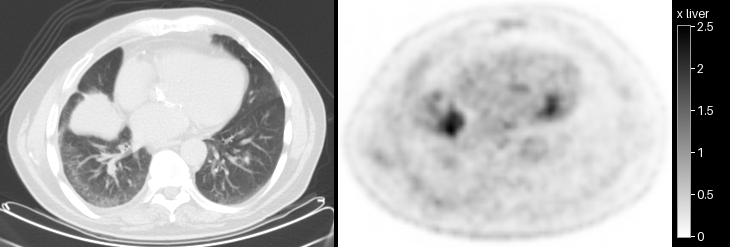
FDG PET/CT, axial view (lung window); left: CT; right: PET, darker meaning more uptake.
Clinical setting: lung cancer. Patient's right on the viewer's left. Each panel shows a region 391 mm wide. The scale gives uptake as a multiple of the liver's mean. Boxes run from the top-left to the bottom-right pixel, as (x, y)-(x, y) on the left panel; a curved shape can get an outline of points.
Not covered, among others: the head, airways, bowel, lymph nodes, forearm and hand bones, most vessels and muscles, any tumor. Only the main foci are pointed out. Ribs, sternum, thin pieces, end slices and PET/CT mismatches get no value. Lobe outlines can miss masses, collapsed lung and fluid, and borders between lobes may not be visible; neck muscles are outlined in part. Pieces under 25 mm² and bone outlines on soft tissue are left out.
The slice passes through the chest.
| Structure | Location | Uptake |
|---|---|---|
| lower lobe of the left lung | (195, 96)-(284, 204) | about 0.3 x liver |
| lower lobe of the right lung | (58, 126)-(151, 208) | about 0.5 x liver |
| middle lobe of the right lung | outline (116, 48) (123, 50) (123, 57) (110, 99) (102, 89) (85, 95) (70, 114) (69, 125) (58, 131) (62, 109) (78, 89) (80, 78) (98, 59) | about 0.3 x liver |
| upper lobe of the left lung | outline (213, 34) (232, 37) (242, 45) (269, 72) (280, 95) (258, 104) (237, 120) (230, 120) (242, 104) (249, 75) (241, 61) (218, 45) (211, 44) | about 0.2 x liver |
| heart muscle | outline (209, 58) (235, 61) (244, 74) (245, 85) (241, 101) (231, 116) (217, 125) (201, 126) (193, 119) (213, 117) (231, 101) (237, 85) (234, 71) (229, 66) (218, 63) (207, 67) (186, 88) (170, 84) | about 0.7 x liver |
| left atrium | (132, 103)-(190, 142) | about 0.8 x liver |
| right atrium | (115, 62)-(148, 110) | about 0.7 x liver |
| left ventricle | (166, 64)-(236, 118) | about 0.9 x liver |
| right ventricle | (139, 48)-(208, 83) | about 0.6 x liver |
| aorta | (180, 139)-(206, 165) | about 0.8 x liver |
| left paraspinal muscles | (177, 204)-(213, 222) | about 0.4 x liver |
| right paraspinal muscles | (128, 206)-(166, 223) | about 0.4 x liver |
| sternum | (157, 19)-(188, 34) | - |
| vertebrae (parts of three levels) | (151, 152)-(187, 187) and (178, 191)-(187, 197) and (155, 195)-(162, 197) and (152, 197)-(188, 211) and (170, 215)-(173, 221) | - |
| right ribs | outline (88, 55) (90, 56) (89, 60) (70, 84) (64, 87) (67, 76) (72, 68) and (47, 106)-(56, 134) and (48, 147)-(58, 174) and outline (61, 185) (65, 185) (91, 213) (98, 217) (91, 217) (82, 212) (67, 197) and (143, 189)-(155, 201) | - |
| left ribs | (248, 47)-(272, 71) and (280, 85)-(290, 106) and (284, 122)-(291, 143) and (265, 156)-(285, 192) and outline (190, 183) (202, 197) (219, 206) (230, 208) (231, 211) (213, 210) (201, 205) (189, 193) | - |
There is a focus of increased uptake in the chest, right of the midline, next to the lower lobe of the right lung (peak above the display maximum of 2.5 x liver), at (99, 109)-(125, 136).